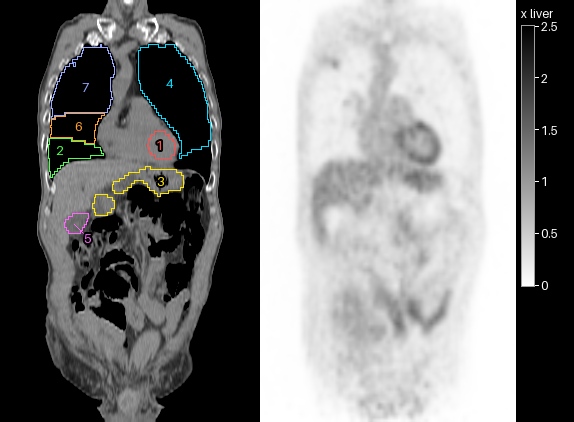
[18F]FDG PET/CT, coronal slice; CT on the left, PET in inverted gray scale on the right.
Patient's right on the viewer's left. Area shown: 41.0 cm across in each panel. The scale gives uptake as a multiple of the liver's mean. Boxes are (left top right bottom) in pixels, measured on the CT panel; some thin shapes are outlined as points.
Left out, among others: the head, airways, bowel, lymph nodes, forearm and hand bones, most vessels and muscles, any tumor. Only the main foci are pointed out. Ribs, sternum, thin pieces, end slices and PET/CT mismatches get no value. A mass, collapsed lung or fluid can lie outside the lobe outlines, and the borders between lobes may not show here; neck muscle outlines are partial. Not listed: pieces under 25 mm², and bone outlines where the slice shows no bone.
The plane lies in the front part of the trunk.
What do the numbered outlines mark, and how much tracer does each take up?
1: left ventricle, mean uptake 0.8 times the liver's
2: right lower lobe, mean uptake 0.2 times the liver's
3: stomach, mean uptake 1.0 times the liver's
4: left upper lobe, mean uptake 0.2 times the liver's
5: gallbladder, mean uptake 0.3 times the liver's
6: right middle lobe, mean uptake 0.2 times the liver's
7: right upper lobe, mean uptake 0.2 times the liver's
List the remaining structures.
Liver: outline 105,159 125,159 126,163 140,163 144,168 139,168 138,171 128,171 118,180 107,183 106,187 102,187 98,193 94,194 93,199 90,200 90,208 86,208 85,212 72,212 71,215 68,215 63,222 63,227 68,234 68,243 62,249 57,243 56,234 49,227 52,203 56,193 55,178 57,172 60,172 68,163 104,163; mean uptake on this slice 0.9 times the whole liver's mean
Left lower lobe: (176 147 210 180); mean uptake 0.1 times the liver's
Myocardium: (135 122 180 165); mean uptake 1.1 times the liver's
Right atrium: (96 109 117 155); mean uptake 0.7 times the liver's
Right ventricle: (115 109 157 162); mean uptake 0.8 times the liver's
Aorta: (112 63 133 105); mean uptake 0.7 times the liver's
Pulmonary artery: (130 97 150 112); mean uptake 0.7 times the liver's
Left clavicle: (137 19 157 40); mean uptake 0.4 times the liver's
Right clavicle: (97 19 114 40); mean uptake 0.4 times the liver's
Right ribs: (75 44 82 52) and (60 63 66 68) and (50 75 56 87) and (45 94 50 102) and (43 113 49 121) and (42 134 47 152) and (45 172 54 190)
Left ribs: (176 44 182 52) and (189 59 196 68) and (199 75 207 83) and (210 119 216 127) and (211 141 217 158) and (207 172 214 187)